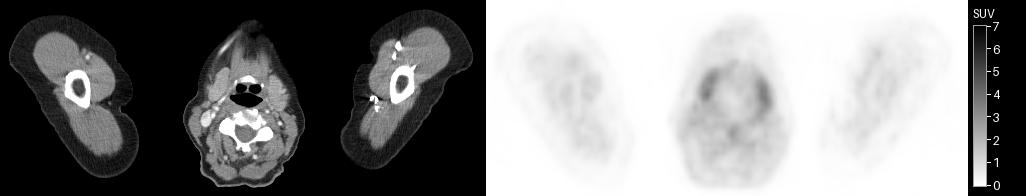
FDG PET/CT, transverse slice; CT on the left, PET in inverted gray scale on the right.
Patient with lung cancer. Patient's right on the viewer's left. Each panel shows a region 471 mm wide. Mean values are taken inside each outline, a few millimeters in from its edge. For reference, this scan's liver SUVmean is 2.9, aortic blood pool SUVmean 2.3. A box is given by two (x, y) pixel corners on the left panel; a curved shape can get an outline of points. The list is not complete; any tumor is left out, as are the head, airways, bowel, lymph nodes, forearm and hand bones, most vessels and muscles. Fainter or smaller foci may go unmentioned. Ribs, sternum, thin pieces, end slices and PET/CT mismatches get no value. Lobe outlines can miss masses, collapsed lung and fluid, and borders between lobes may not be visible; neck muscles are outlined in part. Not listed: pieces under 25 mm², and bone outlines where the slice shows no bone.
The slice passes through the middle of the neck.
| Structure | Location | Uptake |
|---|---|---|
| left humerus | (390, 64)-(414, 103) | SUVmean 1.0 |
| right humerus | (65, 69)-(90, 108) | SUVmean 1.0 |
| cervical vertebrae (parts of two levels) | (250, 110)-(257, 114) and (219, 112)-(245, 132) and (252, 116)-(263, 127) and (259, 128)-(271, 132) and (226, 132)-(272, 151) | - |